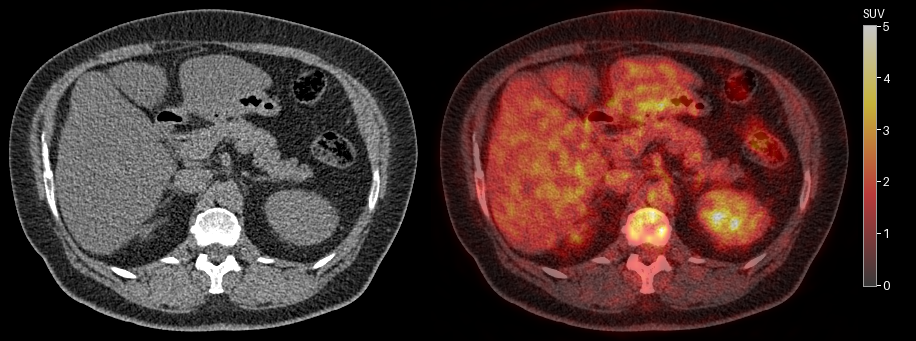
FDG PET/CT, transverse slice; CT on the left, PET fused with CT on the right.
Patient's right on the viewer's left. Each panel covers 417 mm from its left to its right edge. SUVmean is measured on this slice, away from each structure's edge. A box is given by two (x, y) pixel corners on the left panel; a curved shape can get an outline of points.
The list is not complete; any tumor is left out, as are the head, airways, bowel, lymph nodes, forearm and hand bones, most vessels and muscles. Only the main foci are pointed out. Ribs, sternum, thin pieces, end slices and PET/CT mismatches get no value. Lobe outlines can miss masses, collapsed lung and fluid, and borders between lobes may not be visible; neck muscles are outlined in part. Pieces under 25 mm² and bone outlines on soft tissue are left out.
The slice passes through the abdomen.
| Structure | Location | Uptake |
|---|---|---|
| left adrenal gland | (252, 175)-(272, 180) | - |
| right adrenal gland | (167, 183)-(180, 194) | - |
| left kidney | (266, 189)-(337, 245) | SUVmean 2.8, above the liver |
| right kidney | (139, 218)-(165, 239) | - |
| liver | (55, 61)-(175, 254) and (178, 55)-(271, 111) | SUVmean 2.0 |
| pancreas | outline (219, 117) (227, 120) (243, 118) (256, 128) (265, 129) (274, 138) (280, 159) (295, 158) (298, 164) (308, 164) (311, 176) (302, 180) (270, 176) (256, 165) (255, 154) (241, 139) (222, 139) (217, 143) (189, 140) (193, 131) (211, 126) | SUVmean 1.8, similar to the liver |
| stomach | (172, 91)-(278, 119) | SUVmean 2.0; within 1 cm of its outline or inside it: peak SUV 4.5 in this picture |
| aorta | (215, 180)-(240, 205) | SUVmean 2.3, above the liver |
| inferior vena cava | (173, 168)-(208, 193) | SUVmean 2.1, similar to the liver |
| portal and splenic vein | (176, 141)-(215, 159) and (235, 140)-(248, 153) | SUVmean 1.6, below the liver |
| left deep back muscles | (224, 265)-(309, 305) | SUVmean 0.7 |
| right deep back muscles | (127, 268)-(208, 307) | SUVmean 0.7 |
| vertebrae (parts of two levels) | (192, 208)-(238, 245) and (195, 254)-(206, 267) and (227, 255)-(240, 270) and (201, 261)-(232, 293) | SUVmean 2.8 |
| right ribs | (42, 144)-(55, 214) and (161, 258)-(177, 262) and (112, 268)-(134, 277) | - |
| left ribs | (370, 171)-(378, 207) and (315, 254)-(334, 267) and (259, 258)-(272, 262) | - |
Increased uptake in or close to the left kidney lies at (280, 212)-(293, 223) and (299, 219)-(307, 229); highest among them: peak above SUV 5, the top of the scale.